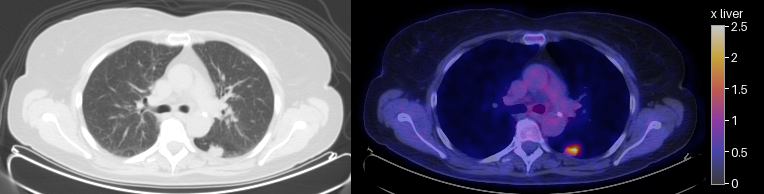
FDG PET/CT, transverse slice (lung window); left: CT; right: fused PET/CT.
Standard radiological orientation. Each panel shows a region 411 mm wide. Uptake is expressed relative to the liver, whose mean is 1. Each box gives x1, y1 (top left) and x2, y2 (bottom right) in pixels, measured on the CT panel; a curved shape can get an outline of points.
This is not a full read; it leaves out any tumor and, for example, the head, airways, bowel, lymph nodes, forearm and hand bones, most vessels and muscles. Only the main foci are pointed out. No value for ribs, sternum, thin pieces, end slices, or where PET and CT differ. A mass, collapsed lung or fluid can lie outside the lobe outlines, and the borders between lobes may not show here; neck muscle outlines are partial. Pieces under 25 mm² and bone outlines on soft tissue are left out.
Chest.
Left lower lobe: outline 207,135 209,136 213,136 214,138 222,139 223,140 228,141 229,143 231,143 235,145 238,145 238,146 240,148 245,149 247,150 248,152 246,152 244,153 243,155 241,155 237,157 226,157 229,150 228,148 228,145 225,141 221,140 220,139 219,140 215,140 214,141 212,141 210,143 209,143 207,145 206,151 204,151 203,149 199,148 197,146 197,145 195,144 195,142 198,139 200,138 204,138. The right lower lobe is at outline 156,139 151,146 135,155 126,157 113,155 118,150 144,147. The left upper lobe is at x1=191 y1=40 x2=274 y2=151, mean uptake 0.2 times the liver's. The right upper lobe is at x1=83 y1=40 x2=181 y2=153, mean uptake 0.2 times the liver's. Aorta, x1=168 y1=65 x2=192 y2=89 and x1=186 y1=112 x2=210 y2=135, mean uptake 0.8 times the liver's. Pulmonary artery at x1=192 y1=81 x2=214 y2=112. Left deep back muscles x1=178 y1=155 x2=202 y2=170: mean uptake 0.4 times the liver's. Right deep back muscles, x1=145 y1=157 x2=169 y2=171, mean uptake 0.4 times the liver's. Left scapula: x1=260 y1=121 x2=305 y2=163. Right scapula at outline 46,113 52,114 61,131 90,156 87,157 79,148 67,140 55,122 44,120 43,115. Sternum at x1=168 y1=33 x2=190 y2=44. Vertebrae (parts of two levels) at x1=162 y1=120 x2=187 y2=142 and x1=160 y1=141 x2=169 y2=155 and x1=179 y1=149 x2=185 y2=154 and x1=163 y1=152 x2=186 y2=169 and x1=148 y1=157 x2=154 y2=160. The right ribs are at x1=89 y1=54 x2=105 y2=71 and x1=76 y1=93 x2=80 y2=107 and x1=82 y1=128 x2=96 y2=149 and x1=127 y1=138 x2=161 y2=162. Left ribs at x1=253 y1=56 x2=267 y2=72 and x1=275 y1=95 x2=279 y2=113 and x1=249 y1=134 x2=270 y2=157 and x1=187 y1=143 x2=192 y2=150.
Focal uptake in the left lung field, in or next to the left lower lobe, at x1=211 y1=145 x2=224 y2=154: peak over 2.5 x liver, where the scale ends.